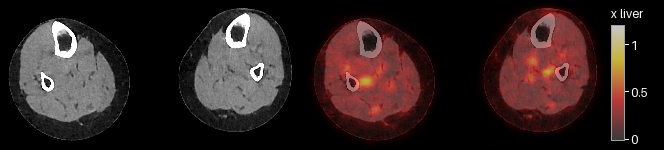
FDG PET/CT, axial slice; CT on the left, PET fused with CT on the right.
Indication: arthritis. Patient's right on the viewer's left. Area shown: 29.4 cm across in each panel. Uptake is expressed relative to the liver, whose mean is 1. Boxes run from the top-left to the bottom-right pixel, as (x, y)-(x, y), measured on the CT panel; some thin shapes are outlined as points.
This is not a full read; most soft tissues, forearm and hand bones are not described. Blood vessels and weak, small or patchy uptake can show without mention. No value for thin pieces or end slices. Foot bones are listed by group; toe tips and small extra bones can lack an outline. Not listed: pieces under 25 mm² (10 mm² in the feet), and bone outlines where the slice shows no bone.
The slice passes through the lower legs.
Outlined structures:
- Left fibula: (251, 62)-(264, 81)
- Right fibula: (41, 72)-(53, 91)
- Left tibia: (225, 13)-(250, 48); mean uptake 0.1 times the liver's
- Right tibia: (51, 21)-(76, 57); mean uptake 0.1 times the liver's